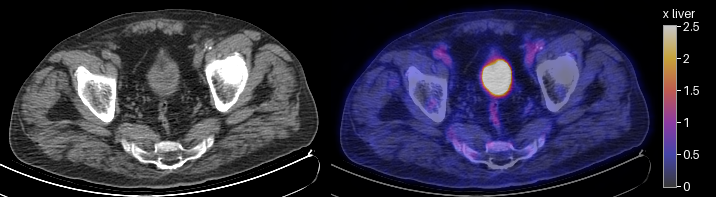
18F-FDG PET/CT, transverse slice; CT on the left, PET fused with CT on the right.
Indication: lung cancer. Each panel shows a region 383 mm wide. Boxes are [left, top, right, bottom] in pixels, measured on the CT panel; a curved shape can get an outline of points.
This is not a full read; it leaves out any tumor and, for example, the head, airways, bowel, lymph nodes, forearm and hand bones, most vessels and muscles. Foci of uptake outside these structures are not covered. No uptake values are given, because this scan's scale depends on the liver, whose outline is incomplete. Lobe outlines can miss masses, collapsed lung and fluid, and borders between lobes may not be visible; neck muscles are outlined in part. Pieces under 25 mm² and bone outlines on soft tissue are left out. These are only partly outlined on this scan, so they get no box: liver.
Pelvis.
On this slice:
- Urinary bladder: [149, 62, 177, 90]
- Left external iliac or femoral artery: [204, 40, 213, 50]
- Right external iliac or femoral artery: [102, 51, 110, 58]
- Left external iliac or femoral vein: [194, 49, 204, 66]
- Right external iliac or femoral vein: [110, 54, 120, 65]
- Left gluteus maximus: [203, 111, 295, 167]
- Right gluteus maximus: [33, 130, 138, 175]
- Left gluteus medius: outline 276,59 284,62 291,78 287,106 267,113 256,112 233,122 232,117 235,114 253,105 258,99
- Right gluteus medius: [23, 83, 65, 128]
- Left gluteus minimus: [239, 54, 268, 103]
- Right gluteus minimus: outline 58,75 64,77 70,89 92,114 93,119 81,115 61,93 57,87
- Left iliopsoas: [209, 35, 250, 58]
- Right iliopsoas: [64, 52, 111, 77]
- Left ilium and acetabulum: [206, 53, 247, 111]
- Left ilium: [208, 139, 212, 145]
- Right ilium and acetabulum: [75, 67, 115, 121]
- Sacrum: [131, 141, 206, 168]